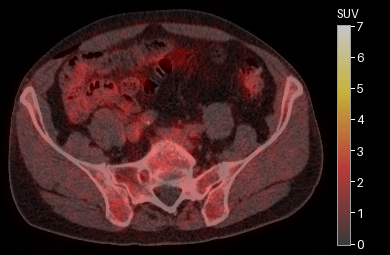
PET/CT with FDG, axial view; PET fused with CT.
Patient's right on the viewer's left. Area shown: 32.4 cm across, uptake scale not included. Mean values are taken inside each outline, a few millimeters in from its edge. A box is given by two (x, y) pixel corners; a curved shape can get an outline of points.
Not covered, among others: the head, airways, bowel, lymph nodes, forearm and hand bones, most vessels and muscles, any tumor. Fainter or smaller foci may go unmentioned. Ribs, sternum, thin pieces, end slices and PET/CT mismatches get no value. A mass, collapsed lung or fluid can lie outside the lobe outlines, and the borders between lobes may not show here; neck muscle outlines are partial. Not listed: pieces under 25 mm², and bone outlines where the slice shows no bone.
Pelvis.
Anatomy and uptake:
Left iliac artery: (185, 124)-(203, 135)
Right iliac artery: (139, 110)-(156, 124) and (116, 113)-(126, 121)
Left iliac vein: (159, 127)-(195, 149)
Right iliac vein: (125, 124)-(140, 141)
Left paraspinal muscles: (176, 205)-(200, 229); mean SUV 1.0
Right paraspinal muscles: (134, 205)-(163, 229); mean SUV 0.7
Left gluteus maximus: (231, 184)-(287, 220); mean SUV 0.7
Right gluteus maximus: (42, 193)-(107, 227); mean SUV 0.6
Left gluteus medius: outline (299, 107) (306, 111) (307, 121) (306, 155) (301, 166) (243, 197) (231, 197) (234, 182) (251, 162) (281, 141); mean SUV 0.8
Right gluteus medius: outline (20, 122) (29, 125) (35, 137) (59, 161) (95, 185) (100, 198) (85, 200) (39, 183) (20, 152) (17, 138); mean SUV 0.7
Left psoas muscle: (202, 104)-(232, 138); mean SUV 0.5
Left iliopsoas muscle: (225, 125)-(258, 158); mean SUV 0.6
Left iliacus muscle: (265, 88)-(281, 132); mean SUV 0.8
Right iliopsoas muscle: (64, 110)-(121, 161) and (44, 108)-(55, 137); mean SUV 0.7
Left iliac bone: outline (288, 76) (300, 82) (301, 93) (293, 99) (286, 126) (275, 140) (238, 171) (227, 191) (226, 217) (208, 226) (202, 207) (208, 193) (222, 181) (222, 164) (246, 158) (270, 138) (281, 120) (282, 96); mean SUV 1.6
Right iliac bone: outline (28, 85) (35, 91) (44, 126) (53, 141) (77, 158) (91, 164) (107, 165) (110, 180) (126, 196) (132, 210) (126, 226) (117, 226) (107, 218) (104, 196) (90, 176) (40, 135) (30, 111) (20, 101) (20, 94); mean SUV 1.6
Sacrum: (107, 139)-(223, 212); mean SUV 1.6